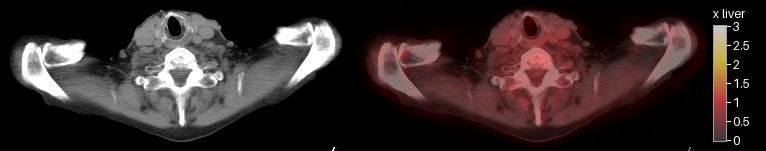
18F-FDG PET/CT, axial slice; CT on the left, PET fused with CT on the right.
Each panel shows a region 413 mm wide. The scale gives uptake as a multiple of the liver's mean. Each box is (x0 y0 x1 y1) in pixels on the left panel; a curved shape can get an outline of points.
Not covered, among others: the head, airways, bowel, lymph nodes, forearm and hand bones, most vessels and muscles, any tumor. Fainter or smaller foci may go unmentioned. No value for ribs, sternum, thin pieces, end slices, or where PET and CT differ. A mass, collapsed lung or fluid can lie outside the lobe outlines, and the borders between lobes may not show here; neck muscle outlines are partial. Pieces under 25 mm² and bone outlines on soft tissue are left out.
Level of the thoracic inlet.
[{"structure": "right thyroid lobe", "location": "(154 29 160 38)"}, {"structure": "left deep back muscles", "location": "(188 89 211 115)", "uptake": "mean uptake 0.5 times the liver's"}, {"structure": "right deep back muscles", "location": "(149 90 172 115)", "uptake": "mean uptake 0.5 times the liver's"}, {"structure": "left clavicle", "location": "(278 25 313 44)"}, {"structure": "right clavicle", "location": "(42 44 81 64)"}, {"structure": "left scapula", "location": "(295 25 333 78)"}, {"structure": "right scapula", "location": "(23 44 63 94)", "uptake": "mean uptake 0.3 times the liver's"}, {"structure": "vertebrae (parts of three levels)", "location": "(167 48 192 56) and outline 166,57 201,58 205,63 210,62 214,65 190,77 188,79 192,79 191,84 183,93 177,93 175,87 180,91 185,89 188,78 193,70 191,68 170,68 163,75 159,75 158,71 148,72 145,69 147,66 157,66 and (189 73 216 87) and (144 74 175 91) and (177 94 184 125)", "uptake": "mean uptake 0.6 times the liver's"}, {"structure": "right rib", "location": "(135 76 146 83)"}, {"structure": "left rib", "location": "(212 72 221 79)"}]